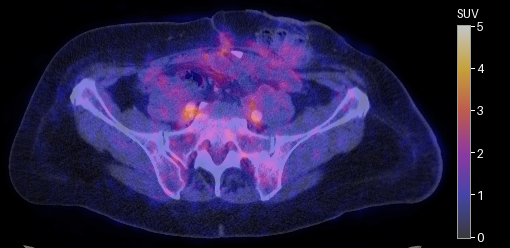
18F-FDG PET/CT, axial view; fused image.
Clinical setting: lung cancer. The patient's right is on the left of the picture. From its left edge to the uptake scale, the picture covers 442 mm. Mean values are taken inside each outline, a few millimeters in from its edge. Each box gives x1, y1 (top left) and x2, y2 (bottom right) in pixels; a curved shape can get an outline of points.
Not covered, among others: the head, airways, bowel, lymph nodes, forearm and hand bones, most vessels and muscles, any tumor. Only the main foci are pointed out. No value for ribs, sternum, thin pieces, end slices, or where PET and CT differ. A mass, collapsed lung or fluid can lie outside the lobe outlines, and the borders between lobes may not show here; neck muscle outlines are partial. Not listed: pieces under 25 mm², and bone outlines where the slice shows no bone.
The slice passes through the pelvis.
The left iliac artery is at x1=251 y1=110 x2=261 y2=121. Right iliac artery at x1=185 y1=102 x2=194 y2=110. Left iliac vein at x1=241 y1=105 x2=253 y2=115. Right iliac vein at x1=179 y1=113 x2=190 y2=124. The left deep back muscles are at x1=224 y1=173 x2=252 y2=201, SUVmean 0.9. Right deep back muscles, x1=185 y1=173 x2=210 y2=200, SUVmean 0.9. Left gluteus maximus, x1=282 y1=173 x2=321 y2=197, SUVmean 0.7. The right gluteus maximus is at x1=105 y1=164 x2=158 y2=197, SUVmean 0.8. The left gluteus medius is at x1=287 y1=118 x2=361 y2=177, SUVmean 0.9. The right gluteus medius is at outline 76,108 83,108 105,127 140,148 149,159 150,170 144,172 128,166 82,138 74,124, SUVmean 0.9. Left iliopsoas, x1=255 y1=90 x2=341 y2=133, SUVmean 1.1. Right iliopsoas x1=104 y1=87 x2=183 y2=130: SUVmean 1.2. Left ilium outline 352,87 366,94 369,105 366,113 313,133 301,141 284,162 280,189 267,200 261,200 256,189 255,168 262,159 273,155 276,138 306,133 326,121 338,109 348,88: SUVmean 1.4. Right ilium, outline 84,78 95,82 101,100 125,127 139,133 161,131 164,152 178,165 184,182 178,198 170,197 162,189 155,167 137,141 86,107 71,101 74,85, SUVmean 1.3. Sacrum x1=164 y1=113 x2=274 y2=189: SUVmean 1.6.